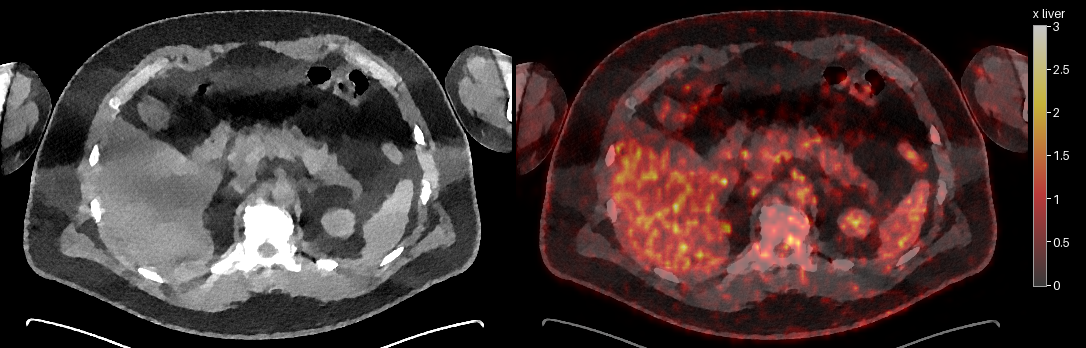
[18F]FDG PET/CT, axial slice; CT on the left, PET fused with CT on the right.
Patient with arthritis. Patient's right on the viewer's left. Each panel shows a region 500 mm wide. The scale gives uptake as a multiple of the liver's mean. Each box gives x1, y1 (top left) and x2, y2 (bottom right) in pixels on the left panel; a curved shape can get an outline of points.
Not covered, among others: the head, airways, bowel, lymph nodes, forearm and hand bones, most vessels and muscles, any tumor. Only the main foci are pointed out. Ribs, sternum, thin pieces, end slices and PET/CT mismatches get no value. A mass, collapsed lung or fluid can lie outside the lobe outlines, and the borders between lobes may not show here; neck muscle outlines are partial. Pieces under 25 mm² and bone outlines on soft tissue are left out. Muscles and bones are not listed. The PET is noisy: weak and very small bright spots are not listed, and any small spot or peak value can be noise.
Abdominal level.
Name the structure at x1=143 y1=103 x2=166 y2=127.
Gallbladder.
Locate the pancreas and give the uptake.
Outline 256,123 276,130 297,127 305,137 324,143 327,152 335,154 337,161 358,182 361,192 356,195 346,185 328,184 317,173 310,172 300,156 281,145 256,145 244,156 244,161 252,165 252,169 238,169 230,158 233,133; about 0.7 x liver.
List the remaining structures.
Left kidney: x1=321 y1=208 x2=357 y2=238
Left adrenal: x1=304 y1=180 x2=317 y2=192
IVC: x1=229 y1=173 x2=255 y2=192; about 0.8 x liver
Liver: x1=99 y1=122 x2=220 y2=268; mean uptake on this slice 1.1 times the whole liver's mean
Aorta: x1=272 y1=182 x2=294 y2=204; about 1.2 x liver
Spleen: x1=362 y1=180 x2=413 y2=259; about 1.0 x liver
Portal or splenic vein: x1=245 y1=145 x2=294 y2=164